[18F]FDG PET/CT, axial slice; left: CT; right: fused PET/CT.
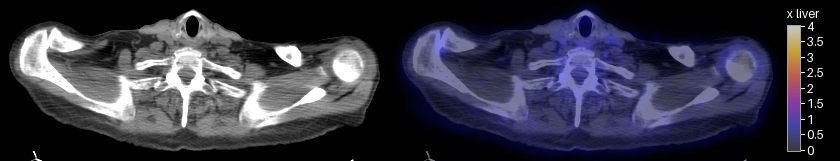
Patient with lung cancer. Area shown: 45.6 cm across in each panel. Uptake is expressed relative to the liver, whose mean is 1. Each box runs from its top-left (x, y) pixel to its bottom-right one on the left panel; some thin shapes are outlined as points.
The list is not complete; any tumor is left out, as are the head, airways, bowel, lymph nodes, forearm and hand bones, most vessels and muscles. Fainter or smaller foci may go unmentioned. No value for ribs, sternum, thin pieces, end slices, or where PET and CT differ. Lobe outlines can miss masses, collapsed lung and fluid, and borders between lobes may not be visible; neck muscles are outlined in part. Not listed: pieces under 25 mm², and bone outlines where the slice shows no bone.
The slice passes through the thoracic inlet.
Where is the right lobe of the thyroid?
At (172, 30) to (176, 38).
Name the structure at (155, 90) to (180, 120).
Right paraspinal muscles, about 0.4 x liver.
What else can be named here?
Right ribs: (136, 60) to (169, 69) and (133, 78) to (158, 88)
Vertebrae (parts of three levels): (174, 47) to (200, 57) and (167, 59) to (201, 98) and (156, 77) to (171, 91) and (195, 78) to (214, 95) and (181, 98) to (187, 126)
Left scapula: outline (316, 87) (325, 91) (322, 97) (280, 114) (275, 122) (257, 125) (246, 113) (245, 103) (256, 92) (259, 97) (258, 104) (266, 112) (272, 112) (296, 103)
Left paraspinal muscles: (190, 93) to (212, 123); about 0.4 x liver
Left ribs: outline (206, 61) (232, 69) (240, 75) (239, 77) (234, 78) (207, 66) and (213, 81) to (242, 96)
Left lobe of the thyroid: (206, 30) to (212, 39)
Right clavicle: (49, 29) to (81, 50)
Right scapula: outline (40, 31) (45, 32) (48, 40) (45, 50) (48, 61) (77, 91) (88, 98) (113, 103) (119, 97) (122, 87) (126, 87) (130, 90) (130, 107) (121, 116) (95, 110) (89, 106) (90, 101) (26, 71) (21, 62) (22, 48) (26, 39) (36, 36); about 0.4 x liver
Left humerus: (333, 48) to (362, 81); about 0.2 x liver
Left clavicle: (277, 47) to (304, 65)